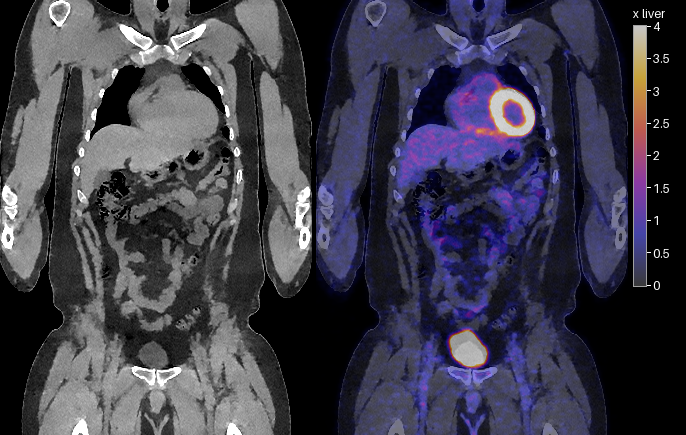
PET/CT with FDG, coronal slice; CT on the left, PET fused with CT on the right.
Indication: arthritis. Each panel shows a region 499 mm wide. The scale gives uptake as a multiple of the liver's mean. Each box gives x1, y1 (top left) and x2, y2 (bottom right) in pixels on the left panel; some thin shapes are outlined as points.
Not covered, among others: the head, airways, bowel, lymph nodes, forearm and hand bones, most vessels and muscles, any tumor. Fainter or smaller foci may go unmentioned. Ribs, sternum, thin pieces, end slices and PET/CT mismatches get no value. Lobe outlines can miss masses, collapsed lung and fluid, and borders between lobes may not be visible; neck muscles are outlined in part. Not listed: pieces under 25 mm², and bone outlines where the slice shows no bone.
The plane lies in the front part of the trunk.
The urinary bladder is at x1=138 y1=342 x2=167 y2=366, peak over 4 x liver, where the scale ends. Gallbladder, x1=93 y1=169 x2=109 y2=186, mean uptake 0.7 times the liver's. The liver is at x1=79 y1=124 x2=192 y2=195, mean uptake on this slice 1.0 times the whole liver's mean. Right middle lobe, x1=91 y1=87 x2=134 y2=133, mean uptake 0.2 times the liver's. The left upper lobe is at outline 190,62 200,65 217,87 224,111 219,108 209,94 200,90 183,71 182,66 and x1=222 y1=125 x2=228 y2=135, mean uptake 0.2 times the liver's. Right upper lobe x1=103 y1=65 x2=143 y2=95: mean uptake 0.2 times the liver's. The stomach is at x1=140 y1=159 x2=179 y2=181 and x1=183 y1=144 x2=209 y2=169, mean uptake 0.4 times the liver's. Right thyroid lobe at x1=152 y1=5 x2=157 y2=11. Myocardium, x1=177 y1=91 x2=217 y2=136, over 4 x liver, where the scale ends. Right atrium x1=130 y1=92 x2=145 y2=114: mean uptake 0.9 times the liver's. Left ventricle x1=185 y1=97 x2=212 y2=134: mean uptake 2.1 times the liver's. The right ventricle is at x1=140 y1=76 x2=187 y2=138, mean uptake 1.2 times the liver's. The left external iliac or femoral artery is at x1=197 y1=345 x2=208 y2=370. Right external iliac or femoral artery: x1=106 y1=341 x2=115 y2=361. Left femoral vein at x1=193 y1=351 x2=203 y2=374. Right femoral vein x1=108 y1=351 x2=119 y2=375: mean uptake 0.6 times the liver's. Left iliopsoas, x1=210 y1=322 x2=228 y2=378, mean uptake 0.2 times the liver's. Right iliopsoas x1=84 y1=320 x2=105 y2=378: mean uptake 0.2 times the liver's. Left pubic bone, x1=156 y1=366 x2=181 y2=385, mean uptake 0.9 times the liver's. The right pubic bone is at x1=131 y1=365 x2=154 y2=384, mean uptake 0.8 times the liver's. Left clavicle, x1=171 y1=21 x2=206 y2=49, mean uptake 0.4 times the liver's. The right clavicle is at x1=119 y1=24 x2=151 y2=49, mean uptake 0.3 times the liver's. Left femur x1=226 y1=421 x2=242 y2=434: mean uptake 0.3 times the liver's. Right femur x1=71 y1=417 x2=88 y2=434: mean uptake 0.1 times the liver's. Left humerus: x1=297 y1=185 x2=310 y2=200. The right humerus is at x1=49 y1=0 x2=69 y2=26 and x1=2 y1=182 x2=15 y2=203, mean uptake 0.3 times the liver's. Sternum: x1=142 y1=45 x2=160 y2=63 and x1=162 y1=46 x2=176 y2=60. The right ribs are at x1=112 y1=70 x2=117 y2=78 and x1=99 y1=89 x2=104 y2=96 and x1=92 y1=107 x2=95 y2=119 and x1=85 y1=130 x2=89 y2=140 and x1=80 y1=149 x2=83 y2=156 and x1=74 y1=166 x2=79 y2=175 and x1=77 y1=191 x2=84 y2=201. The left ribs are at x1=202 y1=66 x2=210 y2=74 and x1=218 y1=85 x2=222 y2=94 and x1=224 y1=105 x2=228 y2=116 and x1=230 y1=129 x2=232 y2=139 and x1=235 y1=147 x2=238 y2=156 and x1=236 y1=170 x2=241 y2=183.
Increased uptake in or close to the urinary bladder lies at x1=132 y1=330 x2=171 y2=366; peak over 4 x liver, where the scale ends. The bladder's uptake reaches beyond its CT outline.